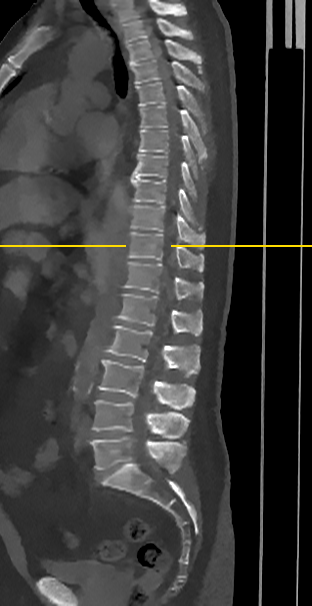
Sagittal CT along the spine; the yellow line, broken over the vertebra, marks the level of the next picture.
The line crosses the T11 vertebral body.
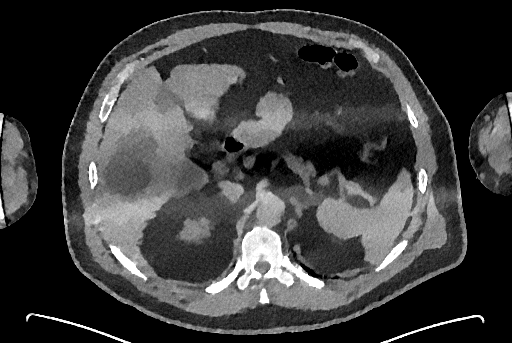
Axial CT, soft-tissue window.
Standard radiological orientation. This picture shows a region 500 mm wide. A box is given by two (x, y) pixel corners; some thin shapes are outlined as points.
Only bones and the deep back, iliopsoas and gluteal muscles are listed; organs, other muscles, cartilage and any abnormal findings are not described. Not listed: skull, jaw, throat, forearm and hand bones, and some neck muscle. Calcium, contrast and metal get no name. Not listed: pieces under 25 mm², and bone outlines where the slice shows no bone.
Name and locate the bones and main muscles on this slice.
Anatomy:
Part of T10: (261, 292)-(268, 304)
T11: (236, 228)-(294, 290)
Left rib 8: (408, 106)-(417, 126)
Left rib 9: (418, 170)-(427, 192)
Left rib 10: (375, 241)-(405, 271)
Left rib 11: (295, 269)-(325, 287) and (283, 257)-(292, 269)
Right rib 8: (100, 93)-(114, 122)
Right rib 9: (89, 164)-(96, 188)
Right rib 10: (111, 246)-(146, 279)
Right rib 11: (203, 262)-(241, 292)
Left paraspinal muscles: (269, 283)-(340, 308)
Right paraspinal muscles: (194, 284)-(259, 311)